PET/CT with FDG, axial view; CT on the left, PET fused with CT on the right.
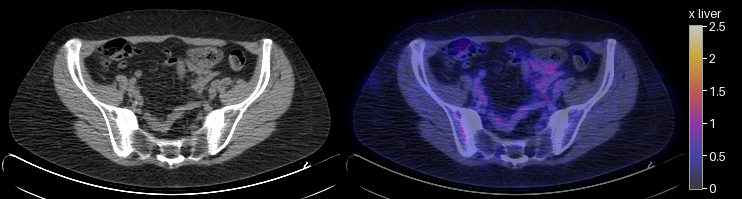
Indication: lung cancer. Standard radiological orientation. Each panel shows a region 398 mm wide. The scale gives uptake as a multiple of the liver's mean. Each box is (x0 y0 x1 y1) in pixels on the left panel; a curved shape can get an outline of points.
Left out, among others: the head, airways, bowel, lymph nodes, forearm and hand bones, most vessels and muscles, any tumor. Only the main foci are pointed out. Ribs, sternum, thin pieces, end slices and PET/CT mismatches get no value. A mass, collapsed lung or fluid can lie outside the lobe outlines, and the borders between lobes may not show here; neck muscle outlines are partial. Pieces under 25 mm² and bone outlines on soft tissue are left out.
The slice passes through the pelvis.
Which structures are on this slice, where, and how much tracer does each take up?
Left iliac artery at (210 81 215 86). The right iliac artery is at (130 78 135 85). Left iliac vein: (208 87 215 99). Right iliac vein at (128 86 135 96). Left gluteus maximus outline 268,124 273,129 267,137 227,160 214,162 235,141: mean uptake 0.3 times the liver's. The right gluteus maximus is at outline 77,121 102,137 120,159 132,163 124,164 113,160 88,143 75,131 73,124, mean uptake 0.3 times the liver's. Left gluteus medius outline 281,58 287,61 292,74 292,88 285,107 276,115 233,137 248,110 276,83: mean uptake 0.3 times the liver's. Right gluteus medius, outline 56,68 63,72 75,90 102,118 107,132 105,136 62,102 54,85 53,75, mean uptake 0.3 times the liver's. Left gluteus minimus at (263 52 278 94). Left iliopsoas outline 259,52 262,54 262,69 255,88 240,101 224,104 214,84 224,78 234,83 247,80 254,72: mean uptake 0.2 times the liver's. Right iliopsoas (82 69 128 105): mean uptake 0.3 times the liver's. The left ilium is at outline 267,39 271,41 271,46 266,86 243,111 224,147 212,154 210,138 217,111 242,102 255,90 262,75 263,43, mean uptake 0.4 times the liver's. Right ilium outline 70,40 80,42 78,66 88,90 103,103 123,109 129,148 126,156 119,156 115,152 102,112 72,78 63,47: mean uptake 0.5 times the liver's. Sacrum outline 124,111 131,112 137,127 156,140 181,141 178,150 184,159 170,165 167,161 158,159 160,147 151,141 147,142 149,155 141,158 129,147 128,124 and (188 112 216 160): mean uptake 0.3 times the liver's.